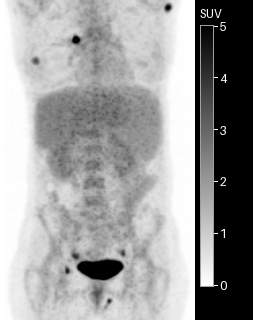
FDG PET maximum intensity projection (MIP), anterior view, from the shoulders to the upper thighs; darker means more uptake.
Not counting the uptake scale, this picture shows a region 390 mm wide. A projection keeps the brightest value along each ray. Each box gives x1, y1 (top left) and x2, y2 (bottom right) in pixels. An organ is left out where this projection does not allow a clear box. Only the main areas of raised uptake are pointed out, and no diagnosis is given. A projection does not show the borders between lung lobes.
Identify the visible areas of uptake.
From top to bottom:
Heart: x1=72 y1=46 x2=137 y2=96; peak SUV 2.8 in this picture
Spleen: x1=104 y1=84 x2=162 y2=170; projected value about SUV 2.0
Liver: x1=33 y1=87 x2=134 y2=158; projected value about SUV 2.5
Right kidney: x1=44 y1=133 x2=80 y2=189; peak SUV 3.1 in this picture
Urinary bladder: x1=75 y1=257 x2=124 y2=281; peak over SUV 5, where the scale ends
A focus of increased uptake lies in the right lung field, in or next to the right upper lobe, at x1=70 y1=35 x2=80 y2=45; peak over SUV 5, where the scale ends. There is a focus of increased uptake at the level of the lower neck or upper chest, 15 cm left of the midline (peak over SUV 5, where the scale ends), at x1=163 y1=4 x2=171 y2=12.